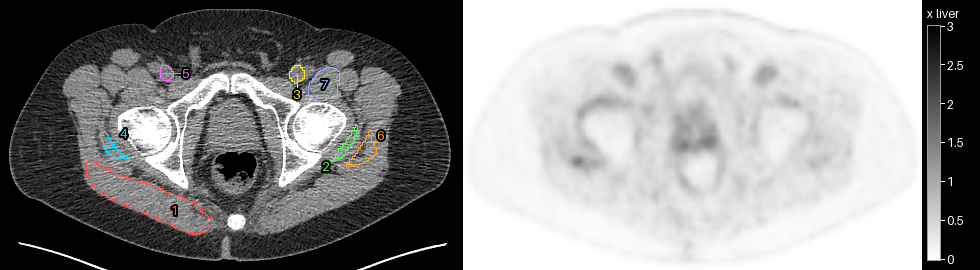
FDG PET/CT, axial view; CT on the left, PET in inverted gray scale on the right.
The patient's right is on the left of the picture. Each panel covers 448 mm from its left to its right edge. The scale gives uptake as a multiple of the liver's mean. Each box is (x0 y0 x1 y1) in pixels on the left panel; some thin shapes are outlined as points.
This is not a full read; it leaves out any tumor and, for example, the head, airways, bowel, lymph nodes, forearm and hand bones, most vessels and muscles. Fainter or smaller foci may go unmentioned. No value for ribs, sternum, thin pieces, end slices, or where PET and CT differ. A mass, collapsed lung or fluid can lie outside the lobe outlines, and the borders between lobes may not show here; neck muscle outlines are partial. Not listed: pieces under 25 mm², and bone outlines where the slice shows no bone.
The slice passes through the pelvis.
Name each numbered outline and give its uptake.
1: right gluteus maximus, mean uptake 0.3 times the liver's
2: left gluteus minimus
3: left femoral vein
4: right gluteus minimus
5: right femoral vein
6: left gluteus medius
7: left iliopsoas, mean uptake 0.4 times the liver's
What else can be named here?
Left femoral artery: (305 65 313 75)
Right femoral artery: (149 62 159 72)
Left gluteus maximus: outline 375,155 381,156 382,174 367,191 280,231 261,229 261,218 278,199 339,175 346,168 364,164; mean uptake 0.3 times the liver's
Right gluteus medius: (74 108 108 164); mean uptake 0.5 times the liver's
Right iliopsoas: (128 68 156 97); mean uptake 0.4 times the liver's
Left hip bone: outline 237,73 251,76 274,93 299,102 296,112 287,121 288,137 297,144 317,150 321,157 284,186 278,184 283,167 283,148 277,121 247,92 232,87 232,76; mean uptake 0.4 times the liver's
Right hip bone: outline 217,73 227,78 227,87 218,89 204,106 195,109 185,125 182,169 187,186 183,187 144,159 151,151 167,147 177,137 174,118 166,112 168,105 190,93 203,79; mean uptake 0.5 times the liver's
Coccyx or lowest sacrum: (228 215 245 229)
Left femur: (293 102 346 152); mean uptake 0.2 times the liver's
Right femur: (116 106 171 155); mean uptake 0.2 times the liver's